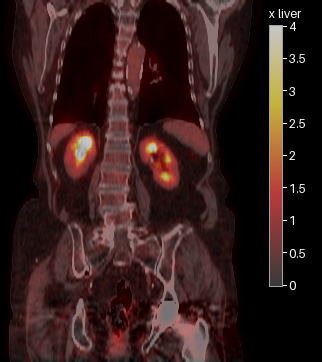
[18F]FDG PET/CT, coronal reformat; PET fused with CT.
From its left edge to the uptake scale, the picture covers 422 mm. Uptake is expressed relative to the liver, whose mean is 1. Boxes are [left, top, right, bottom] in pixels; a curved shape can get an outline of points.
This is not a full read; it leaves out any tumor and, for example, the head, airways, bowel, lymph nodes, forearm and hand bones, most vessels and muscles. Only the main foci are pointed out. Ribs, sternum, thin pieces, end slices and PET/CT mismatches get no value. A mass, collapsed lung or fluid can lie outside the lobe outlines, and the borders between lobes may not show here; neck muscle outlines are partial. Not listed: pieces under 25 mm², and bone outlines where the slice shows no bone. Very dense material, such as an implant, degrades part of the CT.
The plane lies in the back part of the trunk.
On this slice:
- Left kidney: [140, 137, 178, 189]; about 1.7 x liver
- Right kidney: [64, 131, 96, 177]; about 2.2 x liver
- Liver: [52, 125, 73, 146]; mean uptake on this slice 0.8 times the whole liver's mean
- Lower lobe of the left lung: [139, 34, 199, 124]; about 0.2 x liver
- Lower lobe of the right lung: [53, 47, 112, 124]; about 0.3 x liver
- Upper lobe of the left lung: [138, 0, 185, 55]; about 0.2 x liver
- Upper lobe of the right lung: [67, 3, 114, 52]; about 0.2 x liver
- Spleen: [163, 119, 209, 155]; about 0.7 x liver
- Aorta: [127, 44, 145, 96]; about 0.7 x liver
- Right gluteus maximus: [26, 262, 50, 361]; about 0.5 x liver
- Left gluteus medius: [179, 234, 220, 311]; about 0.3 x liver
- Right gluteus medius: [54, 231, 71, 280]; about 0.3 x liver
- Left gluteus minimus: [178, 284, 186, 299]
- Left psoas muscle: [134, 169, 148, 221]; about 0.3 x liver
- Right psoas muscle: [88, 169, 98, 214]
- Left pelvic bone: outline 177,225 185,225 186,228 191,228 192,231 192,233 186,233 183,239 180,240 174,253 173,289 178,303 177,314 172,324 165,327 155,337 147,352 141,352 143,340 147,340 151,333 154,306 159,305 165,289 163,281 156,274 157,265 162,255 162,237 165,234 169,234; about 0.3 x liver
- Right iliac bone: [68, 225, 88, 277]; about 0.4 x liver
- Right pelvic bone: [72, 300, 91, 352]; about 0.2 x liver
- Sacrum: [128, 237, 161, 274] and [86, 237, 112, 270] and [114, 256, 125, 264]; about 0.4 x liver
- Left femur: [182, 318, 207, 361] and [156, 306, 177, 324]; about 0.3 x liver
- Left humerus: [211, 0, 234, 8]; about 0.2 x liver
- Left scapula: outline 189,0 210,0 212,6 215,6 216,9 221,9 218,16 215,41 215,86 210,96 208,96 210,56 207,28 202,12 199,8 194,8 193,5 190,5; about 0.2 x liver
- Right scapula: outline 48,3 50,3 50,5 52,6 52,8 53,9 55,9 55,11 56,12 61,12 62,11 62,9 65,9 65,15 61,15 60,16 60,18 56,18 55,19 55,21 53,21 52,22 51,27 49,28 49,33 47,37 47,46 46,47 46,58 45,59 45,68 44,69 44,74 42,75 42,77 41,78 41,86 42,87 42,89 39,89 39,84 40,83 41,78 42,77 42,72 43,71 44,66 45,65 45,47 46,46 46,37 48,36 48,31 50,27 50,16 48,15
- Vertebrae (parts of 16 levels): [110, 0, 122, 5] and [131, 0, 140, 5] and [130, 9, 133, 11] and [118, 12, 134, 27] and [118, 28, 133, 40] and [117, 41, 128, 52] and [118, 53, 124, 55] and [118, 59, 120, 65] and [116, 72, 120, 74] and [113, 75, 120, 77] and [112, 84, 120, 86] and [110, 87, 124, 102] and [109, 103, 126, 118] and [107, 119, 128, 136] and [105, 137, 129, 149] and [102, 150, 130, 168] and [99, 169, 128, 189] and [99, 190, 130, 208] and [103, 209, 131, 227] and [127, 225, 146, 236] and [93, 228, 118, 236]; about 0.5 x liver
- Right ribs: [112, 9, 115, 11] and [75, 12, 79, 21] and [66, 28, 71, 36] and [61, 41, 64, 52] and [58, 59, 61, 68] and [56, 75, 59, 83] and [53, 94, 55, 102] and [50, 115, 52, 124] and [47, 144, 49, 152] and [53, 172, 55, 177]
- Left ribs: [167, 0, 179, 8] and [181, 12, 185, 21] and [186, 28, 190, 36] and [187, 44, 191, 52] and [189, 59, 192, 71] and [189, 75, 193, 83] and [191, 94, 195, 102] and [200, 119, 203, 127] and [208, 153, 210, 161]
On PET there is increased uptake at [146, 144, 156, 152], [160, 172, 170, 180] and [165, 153, 170, 164], in or next to the left kidney (highest among them: peak above the display maximum of 4 x liver). On PET there is increased uptake at [72, 134, 92, 164], in or next to the right kidney (peak above the display maximum of 4 x liver).